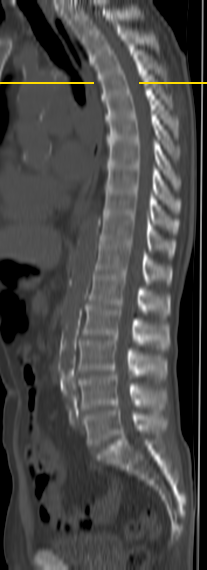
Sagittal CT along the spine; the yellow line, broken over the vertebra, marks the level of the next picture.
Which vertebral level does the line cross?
Level: T5.
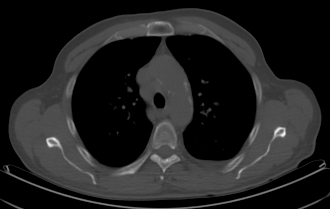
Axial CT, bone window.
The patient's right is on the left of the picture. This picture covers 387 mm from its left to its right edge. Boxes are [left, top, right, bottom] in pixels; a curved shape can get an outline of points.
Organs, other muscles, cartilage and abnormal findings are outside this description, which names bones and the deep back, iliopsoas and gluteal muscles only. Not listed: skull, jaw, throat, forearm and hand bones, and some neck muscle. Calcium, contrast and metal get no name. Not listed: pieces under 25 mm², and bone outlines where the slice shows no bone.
| Structure | Location |
|---|---|
| T5 vertebra | [152, 122, 176, 148] and [150, 155, 179, 171] |
| left 2nd rib | [210, 32, 221, 41] |
| left 3rd rib | [253, 77, 261, 101] |
| left 4th rib | [249, 124, 258, 144] |
| left 5th rib | [222, 155, 242, 172] |
| right 2nd rib | [105, 36, 114, 43] |
| right 3rd rib | [67, 77, 74, 97] |
| right 4th rib | [67, 118, 75, 135] |
| right 5th rib | [78, 147, 93, 166] |
| right 6th rib | outline 149,151 150,152 146,158 132,173 116,174 120,169 140,160 |
| sternum | [145, 21, 173, 35] |
| left scapula | outline 278,126 285,128 284,136 276,137 271,142 268,151 258,160 244,168 237,177 238,171 241,168 251,163 266,151 274,130 |
| right scapula | outline 51,136 59,140 65,156 70,161 93,175 95,183 87,173 72,165 58,147 49,147 47,145 46,139 |
| left deep back muscles | [167, 164, 193, 182] |
| right deep back muscles | [136, 163, 159, 183] |